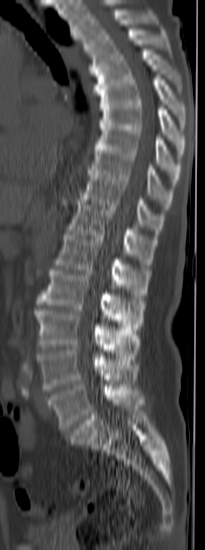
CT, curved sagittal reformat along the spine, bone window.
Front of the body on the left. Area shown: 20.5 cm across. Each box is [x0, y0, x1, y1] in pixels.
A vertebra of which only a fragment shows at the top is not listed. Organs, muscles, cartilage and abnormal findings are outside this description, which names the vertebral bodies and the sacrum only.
The vertebral bodies shown are:
- T2: [55, 0, 67, 10] (only partly shown)
- T3: [66, 5, 89, 26]
- T4: [78, 20, 104, 46]
- T5: [90, 40, 116, 66]
- T6: [97, 60, 130, 84]
- T7: [102, 80, 140, 104]
- T8: [104, 105, 141, 129]
- T9: [102, 128, 140, 154]
- T10: [95, 150, 133, 179]
- T11: [86, 175, 123, 206]
- T12: [71, 205, 109, 236]
- L1: [59, 235, 96, 269]
- L2: [47, 270, 88, 306]
- L3: [40, 310, 77, 344]
- L4: [40, 350, 79, 389]
- L5: [50, 385, 88, 425]
- Sacrum and coccyx: [70, 410, 172, 534]